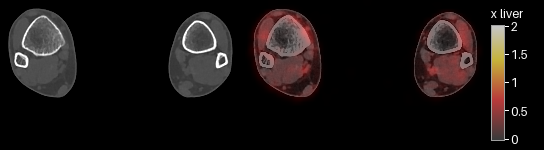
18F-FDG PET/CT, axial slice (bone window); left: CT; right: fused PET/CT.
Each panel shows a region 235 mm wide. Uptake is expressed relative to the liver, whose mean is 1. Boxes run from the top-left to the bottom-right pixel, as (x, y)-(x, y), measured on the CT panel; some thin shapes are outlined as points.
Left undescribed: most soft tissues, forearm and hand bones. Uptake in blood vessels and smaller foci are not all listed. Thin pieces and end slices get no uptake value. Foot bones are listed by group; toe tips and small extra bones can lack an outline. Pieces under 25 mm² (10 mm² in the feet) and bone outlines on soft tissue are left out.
The slice passes through the lower legs.
[{"structure": "left fibula", "location": "(216, 52)-(227, 67)"}, {"structure": "right fibula", "location": "(13, 52)-(29, 67)"}, {"structure": "left tibia", "location": "(182, 19)-(216, 54)", "uptake": "about 0.1 x liver"}, {"structure": "right tibia", "location": "(21, 15)-(64, 57)", "uptake": "about 0.1 x liver"}]